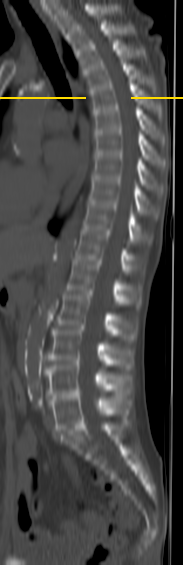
The yellow line on this side view shows where the following axial slice lies.
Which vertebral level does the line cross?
Level: T6.
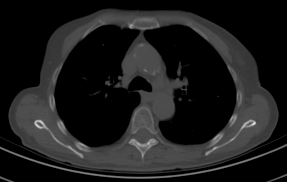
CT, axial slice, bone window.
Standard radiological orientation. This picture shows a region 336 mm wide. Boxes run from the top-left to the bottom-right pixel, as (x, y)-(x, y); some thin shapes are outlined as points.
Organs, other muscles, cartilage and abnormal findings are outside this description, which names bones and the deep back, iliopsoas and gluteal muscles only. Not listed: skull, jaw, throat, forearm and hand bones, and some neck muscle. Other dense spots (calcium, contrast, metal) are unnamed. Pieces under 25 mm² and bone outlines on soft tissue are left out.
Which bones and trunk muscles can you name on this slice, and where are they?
[{"structure": "T6 vertebra", "location": "(131, 107)-(154, 133) and (129, 140)-(157, 157)"}, {"structure": "left 2nd rib", "location": "(188, 23)-(206, 38)"}, {"structure": "left 3rd rib", "location": "(228, 66)-(236, 81)"}, {"structure": "left 4th rib", "location": "(237, 92)-(241, 105)"}, {"structure": "left 5th rib", "location": "(229, 115)-(236, 126)"}, {"structure": "left 6th rib", "location": "(209, 133)-(222, 146)"}, {"structure": "right 2nd rib", "location": "(84, 22)-(101, 36)"}, {"structure": "right 3rd rib", "location": "(53, 65)-(61, 83)"}, {"structure": "right 4th rib", "location": "(49, 95)-(54, 110)"}, {"structure": "right 5th rib", "location": "(57, 121)-(65, 133)"}, {"structure": "right 6th rib", "location": "(75, 142)-(90, 151)"}, {"structure": "sternum", "location": "(130, 17)-(158, 29)"}, {"structure": "left scapula", "location": "(206, 119)-(255, 154)"}, {"structure": "right scapula", "location": "outline (37, 119) (43, 121) (59, 141) (71, 146) (83, 156) (80, 156) (68, 147) (59, 143) (46, 129) (38, 128) (34, 123)"}, {"structure": "left deep back muscles", "location": "(147, 147)-(171, 161)"}, {"structure": "right deep back muscles", "location": "(117, 146)-(139, 161)"}]